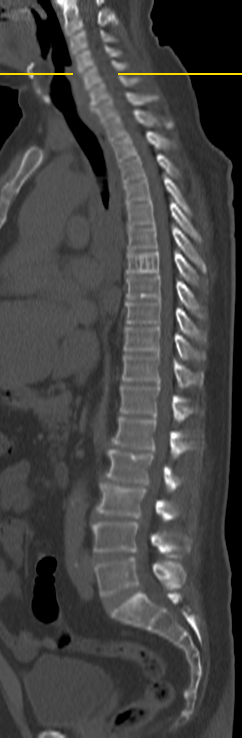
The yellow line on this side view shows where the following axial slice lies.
The line runs through the body of C5.
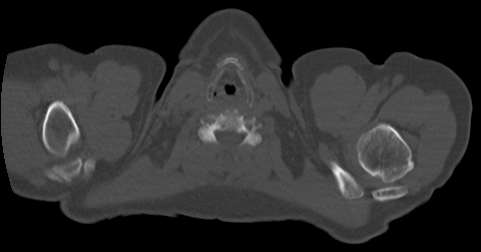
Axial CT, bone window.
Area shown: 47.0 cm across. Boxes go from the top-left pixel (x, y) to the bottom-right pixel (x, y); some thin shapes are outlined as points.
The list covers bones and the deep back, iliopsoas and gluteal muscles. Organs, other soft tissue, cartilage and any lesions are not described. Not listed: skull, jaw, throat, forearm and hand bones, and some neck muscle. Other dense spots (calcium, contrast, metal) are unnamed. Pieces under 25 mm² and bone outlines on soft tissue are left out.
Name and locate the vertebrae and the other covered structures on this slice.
C5 at (198, 113) to (260, 145). The left clavicle is at (329, 161) to (362, 198). The right clavicle is at (84, 160) to (94, 173). The left humerus is at (356, 123) to (413, 183). Right humerus: (42, 100) to (79, 157). Left scapula: (372, 184) to (406, 201). Right scapula: (46, 158) to (82, 180). The left paraspinal muscles (part) are at (237, 156) to (256, 175). Right paraspinal muscles (part): (197, 158) to (211, 172).